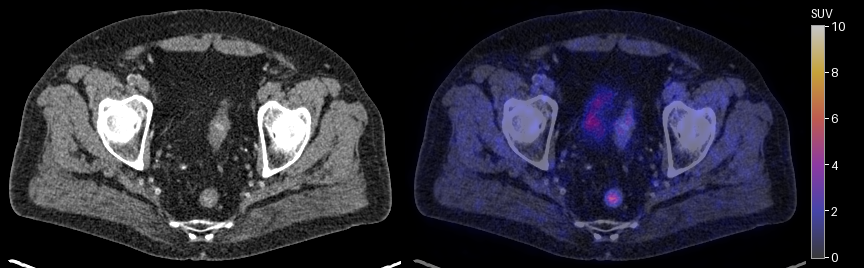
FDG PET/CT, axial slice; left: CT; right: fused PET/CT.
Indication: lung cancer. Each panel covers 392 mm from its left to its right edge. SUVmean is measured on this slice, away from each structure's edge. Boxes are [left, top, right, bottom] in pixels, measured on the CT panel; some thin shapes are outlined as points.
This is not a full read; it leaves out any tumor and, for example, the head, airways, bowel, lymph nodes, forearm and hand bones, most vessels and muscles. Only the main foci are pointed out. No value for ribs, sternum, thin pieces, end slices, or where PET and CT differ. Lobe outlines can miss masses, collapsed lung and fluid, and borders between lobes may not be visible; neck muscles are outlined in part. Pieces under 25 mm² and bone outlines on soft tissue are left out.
The slice passes through the pelvis.
Anatomy and uptake:
Left external iliac or femoral artery: [269, 82, 281, 91]
Right external iliac or femoral artery: [128, 74, 139, 84]
Left external iliac or femoral vein: [257, 85, 270, 101]
Right external iliac or femoral vein: [137, 77, 150, 91]
Left gluteus maximus: [234, 177, 364, 238]; SUVmean 0.7
Right gluteus maximus: outline 46,159 50,159 66,176 144,203 167,225 167,235 155,239 110,219 38,201 34,195 34,183; SUVmean 0.7
Left gluteus medius: [289, 122, 358, 187]; SUVmean 1.0
Right gluteus medius: [45, 106, 84, 170]; SUVmean 1.1
Left gluteus minimus: outline 331,111 338,114 339,121 330,144 304,171 294,175 291,169 302,158 319,133 326,114; SUVmean 1.1
Right gluteus minimus: [74, 108, 108, 158]; SUVmean 1.3
Left iliopsoas: [280, 80, 325, 105]; SUVmean 1.3
Right iliopsoas: [85, 71, 130, 98]; SUVmean 0.8
Left ilium and acetabulum: [257, 100, 310, 176]; SUVmean 0.9
Right ilium and acetabulum: [97, 94, 151, 170]; SUVmean 0.9
Sacrum: [169, 220, 231, 239]; SUVmean 0.4
Further areas of uptake in the abdomen or pelvis: [184, 118, 190, 124]; peak SUV 4.2 in this picture.